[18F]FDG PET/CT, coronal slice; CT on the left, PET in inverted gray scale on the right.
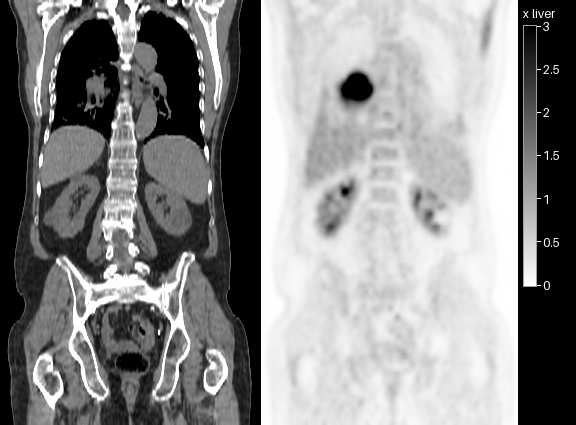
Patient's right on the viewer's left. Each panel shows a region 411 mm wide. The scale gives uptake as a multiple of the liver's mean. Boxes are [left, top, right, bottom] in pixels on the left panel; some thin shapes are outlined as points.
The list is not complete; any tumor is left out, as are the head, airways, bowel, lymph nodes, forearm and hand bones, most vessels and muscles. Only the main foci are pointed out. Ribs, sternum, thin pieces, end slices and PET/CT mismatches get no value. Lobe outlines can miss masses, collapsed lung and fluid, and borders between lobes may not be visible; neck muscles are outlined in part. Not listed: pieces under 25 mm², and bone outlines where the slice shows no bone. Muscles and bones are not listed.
The plane lies in the back part of the trunk.
The left kidney is at [145, 181, 191, 233], about 0.9 x liver. The right kidney is at [52, 175, 99, 236], about 1.2 x liver. Liver [42, 125, 104, 186]: mean uptake on this slice 1.0 times the whole liver's mean. Lower lobe of the left lung [144, 87, 203, 146]: about 0.5 x liver. The lower lobe of the right lung is at [52, 87, 115, 140] and [111, 72, 116, 80], about 0.7 x liver. Upper lobe of the left lung, [138, 12, 198, 96], about 0.2 x liver. The upper lobe of the right lung is at [57, 19, 118, 93], about 0.4 x liver. Spleen [143, 137, 207, 202]: about 0.8 x liver. The aorta is at [135, 87, 157, 140] and [135, 44, 156, 71], about 0.7 x liver. The pulmonary artery is at [149, 72, 165, 93].
On PET there is increased uptake at [155, 194, 158, 199] and [167, 212, 169, 215], in or next to the left kidney (highest among them: up to 2.1 x liver). Increased uptake in or close to the right kidney lies at [67, 225, 72, 230] and [80, 187, 90, 196]; brightest of these: peak above the display maximum of 3 x liver.
An area of increased uptake lies in the right lung field, in or next to the lower lobe of the right lung, covering [76, 72, 113, 108]; peak above the display maximum of 3 x liver.